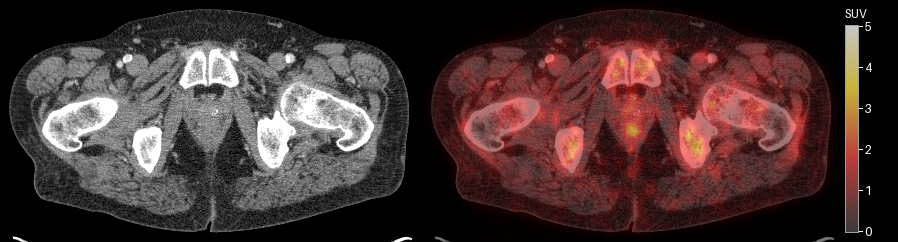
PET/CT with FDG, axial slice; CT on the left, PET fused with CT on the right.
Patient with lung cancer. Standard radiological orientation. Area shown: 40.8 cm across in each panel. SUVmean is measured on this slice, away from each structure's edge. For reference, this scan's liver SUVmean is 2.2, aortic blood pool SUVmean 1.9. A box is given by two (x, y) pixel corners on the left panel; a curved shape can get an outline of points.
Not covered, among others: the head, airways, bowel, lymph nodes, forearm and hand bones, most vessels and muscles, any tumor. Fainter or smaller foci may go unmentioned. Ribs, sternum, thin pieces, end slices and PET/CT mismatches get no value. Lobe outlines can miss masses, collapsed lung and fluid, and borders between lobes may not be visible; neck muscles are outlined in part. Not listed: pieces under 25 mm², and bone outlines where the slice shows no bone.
Pelvis.
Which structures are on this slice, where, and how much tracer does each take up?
[{"structure": "left femoral artery", "location": "(286, 54)-(294, 62)"}, {"structure": "right femoral artery", "location": "(123, 55)-(131, 62)"}, {"structure": "left femoral vein", "location": "(268, 52)-(285, 68)"}, {"structure": "right femoral vein", "location": "(131, 55)-(145, 70)"}, {"structure": "left gluteus maximus", "location": "(235, 151)-(371, 208)", "uptake": "mean SUV 0.7"}, {"structure": "right gluteus maximus", "location": "(69, 155)-(188, 213)", "uptake": "mean SUV 0.7"}, {"structure": "left iliopsoas muscle", "location": "(306, 57)-(339, 90)", "uptake": "mean SUV 1.0"}, {"structure": "right iliopsoas muscle", "location": "(84, 67)-(111, 90)", "uptake": "mean SUV 0.9"}, {"structure": "left ischium", "location": "(257, 114)-(296, 167)", "uptake": "mean SUV 2.0"}, {"structure": "left pubis", "location": "(209, 47)-(239, 86)", "uptake": "mean SUV 1.9"}, {"structure": "right ischium", "location": "(132, 124)-(160, 173)", "uptake": "mean SUV 2.0"}, {"structure": "right pubis", "location": "(178, 49)-(205, 88)", "uptake": "mean SUV 2.0"}, {"structure": "left femur", "location": "(280, 81)-(373, 150)", "uptake": "mean SUV 1.2"}, {"structure": "right femur", "location": "(42, 97)-(119, 151)", "uptake": "mean SUV 1.0"}]